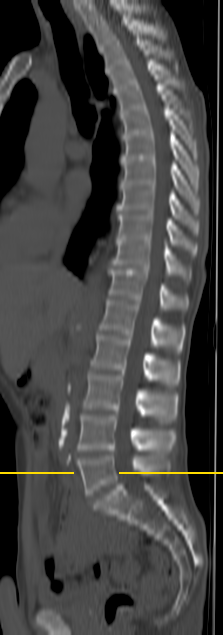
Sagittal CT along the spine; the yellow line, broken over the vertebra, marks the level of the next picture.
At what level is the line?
The slice is at L5.
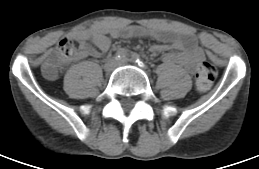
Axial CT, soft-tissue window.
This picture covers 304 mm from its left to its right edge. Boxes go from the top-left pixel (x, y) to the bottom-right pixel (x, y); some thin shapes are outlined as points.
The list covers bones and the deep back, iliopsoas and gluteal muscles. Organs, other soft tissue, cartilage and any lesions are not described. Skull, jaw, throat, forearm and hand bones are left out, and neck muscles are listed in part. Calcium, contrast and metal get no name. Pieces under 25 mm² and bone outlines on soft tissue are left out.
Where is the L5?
At (98, 66) to (156, 100) and outline (114, 103) (126, 118) (139, 104) (150, 118) (135, 120) (128, 128) (126, 141) (124, 124) (116, 118) (106, 116).
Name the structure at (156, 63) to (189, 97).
Left psoas muscle.
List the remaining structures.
Left iliac bone: outline (235, 55) (244, 65) (244, 75) (217, 102) (190, 121) (173, 142) (168, 135) (169, 129) (185, 111) (199, 107) (216, 92) (230, 59)
Right iliac bone: outline (19, 56) (25, 57) (39, 89) (50, 99) (71, 109) (80, 119) (87, 129) (83, 139) (79, 138) (65, 118) (35, 95) (14, 74) (12, 68)
Right paraspinal muscles: (89, 114) to (121, 152)
Left paraspinal muscles: (132, 123) to (167, 154)
Sacrum: (163, 107) to (175, 114) and (82, 106) to (89, 112)
Left gluteus medius: outline (234, 88) (237, 90) (231, 106) (210, 127) (193, 135) (184, 134) (193, 121)
Left iliacus muscle: (189, 90) to (213, 107)
Right gluteus medius: outline (22, 87) (60, 115) (71, 128) (71, 133) (62, 132) (43, 117) (25, 97)
Right psoas muscle: (63, 62) to (102, 97)